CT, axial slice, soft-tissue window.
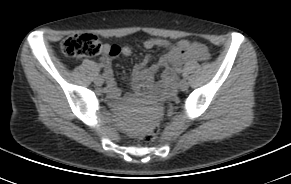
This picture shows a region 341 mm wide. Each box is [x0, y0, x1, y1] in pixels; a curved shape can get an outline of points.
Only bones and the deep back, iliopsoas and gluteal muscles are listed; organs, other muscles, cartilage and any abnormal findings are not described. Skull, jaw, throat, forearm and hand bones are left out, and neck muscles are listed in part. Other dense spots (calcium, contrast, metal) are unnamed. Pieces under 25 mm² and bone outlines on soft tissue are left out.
The slice passes through the pelvis.
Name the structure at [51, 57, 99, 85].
Right iliopsoas.
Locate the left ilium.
Outline 233,33 242,35 243,40 237,48 228,74 206,108 198,116 190,117 186,108 187,99 194,90 209,83 218,72 230,51.
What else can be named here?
Right ilium: outline 35,31 42,33 46,53 59,75 91,93 94,124 86,124 72,111 62,87 34,54 28,36
Right gluteus medius: outline 25,58 33,63 65,100 70,109 68,116 53,111 32,87 23,66
Sacrum: outline 103,139 119,147 143,149 167,146 168,151 164,156 152,153 146,161 142,161 139,155 133,155 127,160 121,153 105,149 and [92, 95, 97, 108]
Right gluteus minimus: [34, 60, 53, 81]
Left gluteus minimus: outline 241,46 245,48 241,69 232,83 222,92 218,92
Left gluteus maximus: outline 246,100 250,102 251,114 242,128 231,134 200,142 182,152 174,151 175,144 183,136 208,122 229,115
Left iliopsoas: outline 227,43 230,46 229,51 208,83 194,87 183,77 181,67 185,62 194,61 201,66 213,62 221,55
Right gluteus maximus: outline 38,104 45,106 57,118 92,135 101,149 92,149 54,130 43,119
Left gluteus medius: outline 247,51 252,52 255,61 247,97 228,110 209,116 216,102 238,77